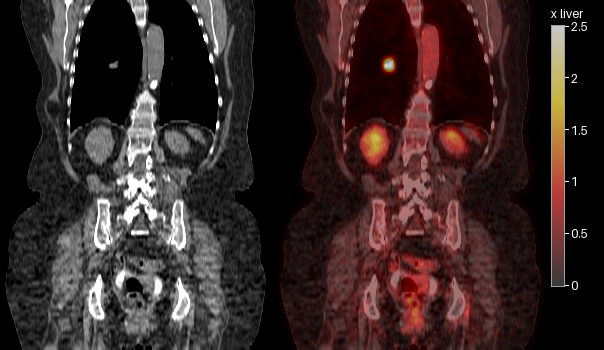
18F-FDG PET/CT, coronal view; CT on the left, PET fused with CT on the right.
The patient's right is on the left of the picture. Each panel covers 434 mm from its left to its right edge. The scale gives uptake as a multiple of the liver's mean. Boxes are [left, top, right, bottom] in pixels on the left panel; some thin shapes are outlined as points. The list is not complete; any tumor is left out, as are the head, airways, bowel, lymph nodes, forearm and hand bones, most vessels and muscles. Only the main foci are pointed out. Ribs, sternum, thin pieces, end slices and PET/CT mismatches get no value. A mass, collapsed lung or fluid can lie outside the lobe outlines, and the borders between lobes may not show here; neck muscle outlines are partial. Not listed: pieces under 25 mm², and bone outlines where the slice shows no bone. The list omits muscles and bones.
The plane lies in the back part of the trunk.
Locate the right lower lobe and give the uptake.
At [70, 37, 141, 130]; mean uptake 0.2 times the liver's.
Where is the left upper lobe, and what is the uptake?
At [149, 0, 203, 43]; mean uptake 0.2 times the liver's.
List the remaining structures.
Aorta: [147, 25, 164, 86]; mean uptake 0.8 times the liver's
Right kidney: [85, 125, 114, 165]; mean uptake 1.4 times the liver's
Left lower lobe: [160, 41, 217, 130]; mean uptake 0.2 times the liver's
Left kidney: [164, 131, 189, 155]; mean uptake 1.1 times the liver's
Right upper lobe: [78, 0, 137, 55]; mean uptake 0.2 times the liver's
Spleen: [186, 125, 205, 143]
A focus of increased uptake lies in the right lung field, in or next to the right lower lobe, at [108, 59, 118, 71]; peak above 2.5 times the liver's mean, the top of the scale.